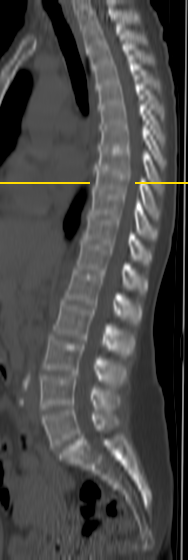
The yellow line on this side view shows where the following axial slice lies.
The slice is at T9.
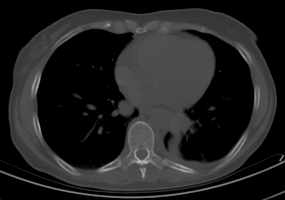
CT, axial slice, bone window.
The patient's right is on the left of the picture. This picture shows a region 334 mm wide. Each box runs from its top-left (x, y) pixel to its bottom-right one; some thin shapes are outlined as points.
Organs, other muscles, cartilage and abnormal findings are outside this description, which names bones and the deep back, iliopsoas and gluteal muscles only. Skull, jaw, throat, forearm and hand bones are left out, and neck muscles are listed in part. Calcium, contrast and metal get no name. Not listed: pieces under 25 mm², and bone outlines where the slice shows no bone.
| Structure | Location |
|---|---|
| part of T8 | (140, 167) to (144, 176) |
| T9 | (119, 121) to (163, 168) |
| left rib 5 | (200, 28) to (209, 32) |
| left rib 6 | (238, 46) to (251, 64) |
| left rib 7 | (253, 86) to (259, 110) |
| left rib 8 | (214, 133) to (246, 170) |
| left rib 9 | (164, 159) to (194, 173) |
| right rib 5 | (53, 29) to (77, 47) |
| right rib 6 | (31, 73) to (39, 97) |
| right rib 7 | (33, 116) to (42, 142) |
| right rib 8 | (55, 156) to (80, 175) |
| right rib 9 | (98, 158) to (120, 171) |
| sternum | (137, 28) to (145, 32) |
| left paraspinal muscles | (146, 166) to (179, 180) |
| right paraspinal muscles | (107, 166) to (139, 181) |